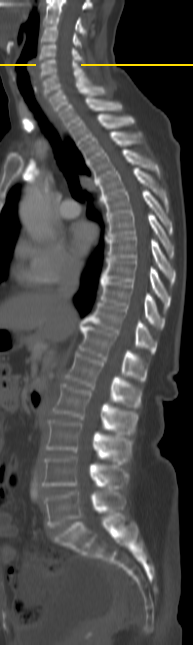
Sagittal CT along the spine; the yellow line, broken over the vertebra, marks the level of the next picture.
The line crosses the C5 vertebral body.
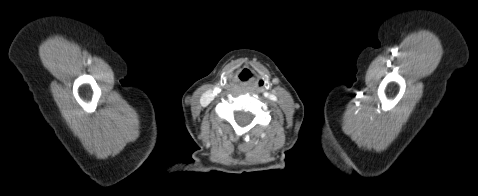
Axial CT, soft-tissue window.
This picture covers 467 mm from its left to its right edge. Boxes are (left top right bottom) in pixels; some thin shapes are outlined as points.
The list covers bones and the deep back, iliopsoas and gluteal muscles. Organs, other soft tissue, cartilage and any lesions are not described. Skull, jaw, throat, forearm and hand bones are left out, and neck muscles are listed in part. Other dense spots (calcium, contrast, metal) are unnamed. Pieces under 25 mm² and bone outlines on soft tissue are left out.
| Structure | Location |
|---|---|
| C5 vertebra | (216 95 269 134) |
| left humerus | (378 67 405 110) |
| right humerus | (73 74 100 112) |